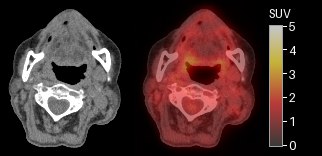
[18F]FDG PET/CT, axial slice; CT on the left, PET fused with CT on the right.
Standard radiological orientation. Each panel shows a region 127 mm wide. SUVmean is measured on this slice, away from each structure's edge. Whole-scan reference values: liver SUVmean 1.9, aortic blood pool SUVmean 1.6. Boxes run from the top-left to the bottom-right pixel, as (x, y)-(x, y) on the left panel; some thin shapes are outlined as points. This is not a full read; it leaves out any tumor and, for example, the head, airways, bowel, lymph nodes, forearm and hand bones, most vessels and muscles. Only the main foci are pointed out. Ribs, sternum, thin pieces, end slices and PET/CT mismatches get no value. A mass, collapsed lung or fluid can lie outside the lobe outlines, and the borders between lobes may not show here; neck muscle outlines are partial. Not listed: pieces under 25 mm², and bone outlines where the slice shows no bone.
Level of the upper cervical spine.
[{"structure": "cervical vertebra", "location": "(35, 83)-(83, 120)", "uptake": "SUVmean 1.6"}]